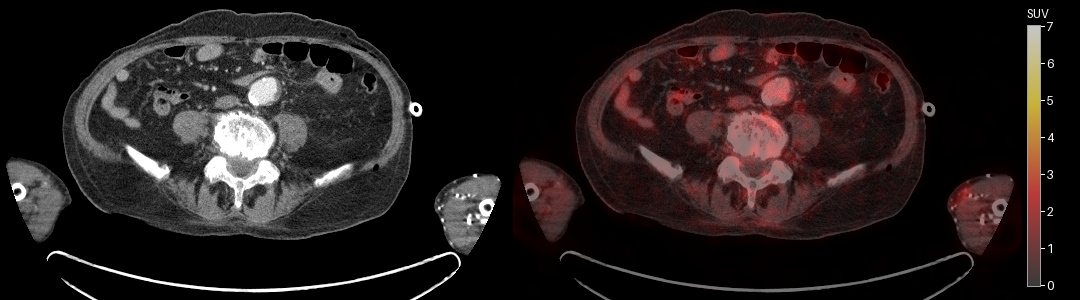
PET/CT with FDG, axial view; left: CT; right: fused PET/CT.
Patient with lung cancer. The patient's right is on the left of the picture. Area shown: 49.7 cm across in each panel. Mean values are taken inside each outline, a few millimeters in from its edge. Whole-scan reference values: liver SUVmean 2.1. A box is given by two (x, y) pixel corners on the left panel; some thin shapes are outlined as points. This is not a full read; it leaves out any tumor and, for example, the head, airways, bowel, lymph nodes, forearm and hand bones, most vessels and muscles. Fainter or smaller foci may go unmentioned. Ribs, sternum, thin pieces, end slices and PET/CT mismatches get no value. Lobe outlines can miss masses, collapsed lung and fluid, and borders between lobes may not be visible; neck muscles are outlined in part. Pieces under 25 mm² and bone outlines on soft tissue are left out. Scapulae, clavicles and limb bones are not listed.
Lower abdomen, at the iliac crests.
Aorta, (249, 78)-(276, 104), SUVmean 1.7, below the liver. The inferior vena cava is at (215, 95)-(237, 108), SUVmean 1.2, below the liver. The left deep back muscles are at (248, 186)-(303, 222), SUVmean 0.7. Right deep back muscles, (171, 177)-(230, 219), SUVmean 0.7. Left psoas, (277, 114)-(305, 150), SUVmean 0.8. Right psoas (175, 111)-(208, 142): SUVmean 0.8. Left hip bone at outline (348, 163) (351, 163) (350, 170) (327, 184) (315, 187) (314, 181) (321, 175). Right hip bone: outline (124, 145) (136, 149) (160, 168) (166, 168) (165, 179) (158, 180) (147, 173) (129, 156). Vertebrae (parts of two levels), (214, 112)-(274, 159) and (204, 157)-(225, 176) and (260, 160)-(279, 179) and outline (220, 165) (234, 178) (247, 180) (260, 168) (273, 180) (244, 188) (242, 201) (237, 207) (235, 189) (220, 179) (212, 182) (209, 177) (212, 169), SUVmean 1.2.